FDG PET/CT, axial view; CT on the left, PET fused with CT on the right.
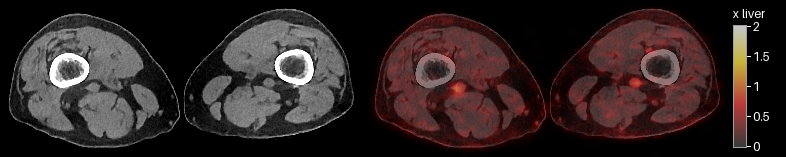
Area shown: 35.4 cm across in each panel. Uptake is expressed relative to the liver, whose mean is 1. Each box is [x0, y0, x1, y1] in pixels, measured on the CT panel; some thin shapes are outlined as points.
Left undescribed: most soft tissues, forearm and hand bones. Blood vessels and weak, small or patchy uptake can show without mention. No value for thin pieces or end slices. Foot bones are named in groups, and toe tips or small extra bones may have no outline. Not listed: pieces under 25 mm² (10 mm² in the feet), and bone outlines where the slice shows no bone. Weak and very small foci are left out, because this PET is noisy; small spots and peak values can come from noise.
The slice passes through the thighs.
| Structure | Location | Uptake |
|---|---|---|
| left femur | [274, 49, 313, 85] | mean uptake 0.1 times the liver's |
| right femur | [50, 52, 89, 86] | mean uptake 0.1 times the liver's |